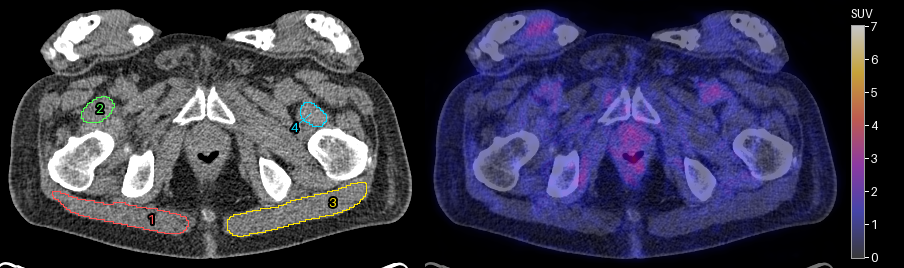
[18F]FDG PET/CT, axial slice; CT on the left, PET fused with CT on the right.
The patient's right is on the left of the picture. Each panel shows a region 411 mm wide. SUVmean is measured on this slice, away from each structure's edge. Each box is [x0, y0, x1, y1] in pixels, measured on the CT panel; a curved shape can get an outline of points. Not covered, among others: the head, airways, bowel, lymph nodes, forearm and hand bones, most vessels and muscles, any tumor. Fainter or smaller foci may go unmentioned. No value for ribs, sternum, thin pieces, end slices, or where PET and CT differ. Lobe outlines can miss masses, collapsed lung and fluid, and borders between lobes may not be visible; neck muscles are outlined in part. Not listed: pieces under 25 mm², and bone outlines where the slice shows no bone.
Pelvis.
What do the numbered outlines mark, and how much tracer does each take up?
1: right gluteus maximus, SUVmean 0.8
2: right iliopsoas, SUVmean 1.1
3: left gluteus maximus, SUVmean 0.8
4: left iliopsoas, SUVmean 1.1
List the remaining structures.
Left ischium: [260, 157, 289, 201]; SUVmean 0.9
Left pubic bone: [207, 87, 234, 124]; SUVmean 1.4
Right ischium: [123, 150, 152, 196]; SUVmean 1.3
Right pubic bone: [175, 88, 205, 124]; SUVmean 1.4
Left femur: [308, 128, 369, 180]; SUVmean 0.7
Right femur: [48, 130, 113, 190]; SUVmean 0.7